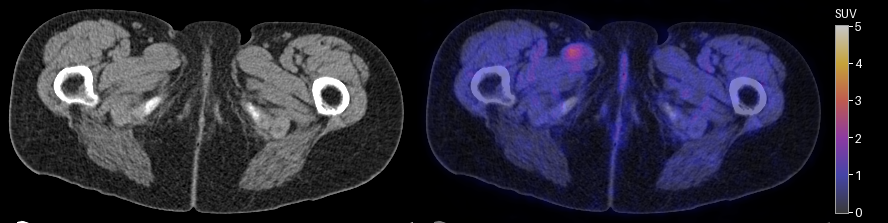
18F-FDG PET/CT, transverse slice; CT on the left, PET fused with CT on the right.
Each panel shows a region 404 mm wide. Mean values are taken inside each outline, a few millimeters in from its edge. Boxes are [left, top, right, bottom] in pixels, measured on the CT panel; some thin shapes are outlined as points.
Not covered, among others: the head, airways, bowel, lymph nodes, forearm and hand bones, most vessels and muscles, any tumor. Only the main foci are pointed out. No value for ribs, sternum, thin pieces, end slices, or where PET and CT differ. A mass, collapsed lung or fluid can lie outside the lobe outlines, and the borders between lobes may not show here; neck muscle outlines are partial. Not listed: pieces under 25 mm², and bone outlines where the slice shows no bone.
Pelvis.
Structures:
- Left gluteus maximus: [245, 129, 314, 188]; SUVmean 0.6
- Right gluteus maximus: [75, 120, 151, 182]; SUVmean 0.5
- Left ischium: [247, 103, 260, 120]
- Right ischium: [141, 96, 160, 115]
- Left femur: [312, 77, 348, 115]; SUVmean 0.6
- Right femur: [54, 66, 97, 105]; SUVmean 0.6